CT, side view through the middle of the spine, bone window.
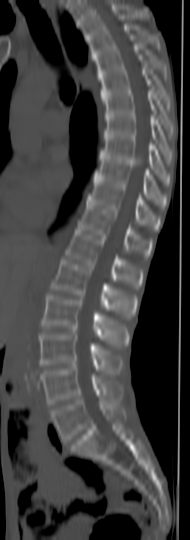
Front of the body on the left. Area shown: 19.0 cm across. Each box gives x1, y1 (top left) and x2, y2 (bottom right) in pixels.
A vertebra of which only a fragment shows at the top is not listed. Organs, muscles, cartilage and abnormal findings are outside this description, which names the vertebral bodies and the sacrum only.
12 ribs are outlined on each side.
Numbering runs down from C1 and counts 12 vertebrae as thoracic, with or without ribs. That leaves six lumbar vertebrae above the sacrum. Such a spine can be numbered in other ways too.
T2 at x1=70 y1=0 x2=90 y2=19 (cut by the top edge). The T3 vertebra is at x1=81 y1=15 x2=102 y2=35. T4: x1=89 y1=34 x2=114 y2=54. T5 at x1=95 y1=50 x2=122 y2=74. T6 at x1=101 y1=75 x2=128 y2=94. T7: x1=103 y1=90 x2=134 y2=114. T8: x1=107 y1=119 x2=135 y2=134. The T9 vertebra is at x1=106 y1=138 x2=135 y2=159. The T10 vertebra is at x1=96 y1=158 x2=133 y2=184. T11: x1=89 y1=184 x2=123 y2=209. T12: x1=79 y1=210 x2=114 y2=235. L1: x1=68 y1=234 x2=102 y2=264. L2: x1=52 y1=263 x2=89 y2=294. The L3 vertebra is at x1=43 y1=295 x2=81 y2=324. L4: x1=41 y1=335 x2=75 y2=364. L5 at x1=42 y1=370 x2=79 y2=401. L6: x1=52 y1=404 x2=89 y2=436. The sacrum and coccyx are at x1=72 y1=425 x2=169 y2=529.